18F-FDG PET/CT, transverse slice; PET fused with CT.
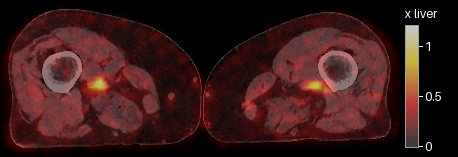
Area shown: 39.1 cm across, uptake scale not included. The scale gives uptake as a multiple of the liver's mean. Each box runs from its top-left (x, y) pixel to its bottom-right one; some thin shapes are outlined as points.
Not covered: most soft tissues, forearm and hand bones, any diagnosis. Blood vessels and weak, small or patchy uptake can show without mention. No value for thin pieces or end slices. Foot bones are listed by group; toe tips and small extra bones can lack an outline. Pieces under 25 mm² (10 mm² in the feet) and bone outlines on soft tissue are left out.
Thigh level.
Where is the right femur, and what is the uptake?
At (42, 51) to (81, 93); mean uptake 0.1 times the liver's.
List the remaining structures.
Left femur: (318, 49) to (357, 91); mean uptake 0.1 times the liver's